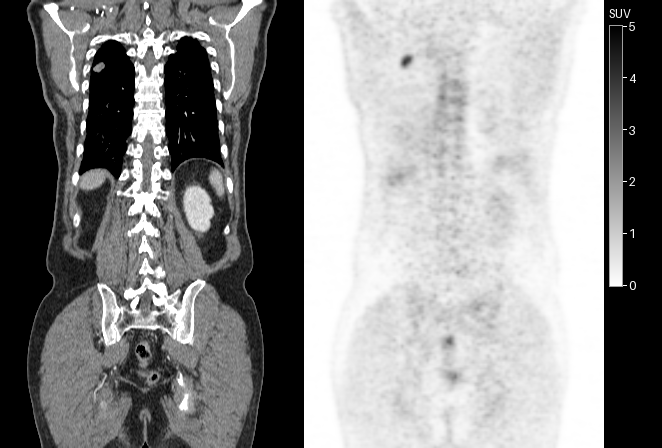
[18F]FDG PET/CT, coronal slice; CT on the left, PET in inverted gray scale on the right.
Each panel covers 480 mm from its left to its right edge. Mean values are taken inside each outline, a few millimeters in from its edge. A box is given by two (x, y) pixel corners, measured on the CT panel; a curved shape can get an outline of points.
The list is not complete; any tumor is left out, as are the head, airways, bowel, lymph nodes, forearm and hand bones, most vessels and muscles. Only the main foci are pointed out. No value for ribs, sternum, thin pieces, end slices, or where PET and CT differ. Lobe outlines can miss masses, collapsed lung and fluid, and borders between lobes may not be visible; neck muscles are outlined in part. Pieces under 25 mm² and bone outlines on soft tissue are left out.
The plane lies in the back part of the trunk.
| Structure | Location | Uptake |
|---|---|---|
| left kidney | (183, 186)-(213, 231) | - |
| liver | (80, 171)-(105, 190) | - |
| left lower lobe | (164, 45)-(222, 170) | SUVmean 0.5 |
| right lower lobe | (80, 56)-(134, 177) | SUVmean 0.8 |
| left upper lobe | outline (185, 36) (196, 39) (201, 48) (204, 49) (207, 63) (202, 61) (189, 46) (178, 44) (181, 37) | - |
| right upper lobe | (91, 39)-(126, 76) | SUVmean 0.8 |
| spleen | (209, 169)-(223, 196) | - |
| left deep back muscles | (152, 217)-(186, 284) and (151, 0)-(170, 33) | SUVmean 0.7 |
| right deep back muscles | (99, 208)-(139, 291) and (123, 4)-(144, 35) | SUVmean 0.6 |
| left gluteus maximus | (170, 306)-(250, 447) | SUVmean 0.5 |
| right gluteus maximus | (43, 292)-(126, 447) | SUVmean 0.6 |
| left gluteus medius | (195, 285)-(219, 346) | SUVmean 0.6 |
| right gluteus medius | (90, 287)-(101, 318) | SUVmean 0.5 |
| left ilium | (176, 279)-(204, 342) | SUVmean 1.0 |
| left ischium | (179, 394)-(187, 410) | - |
| left hip bone | (176, 373)-(183, 385) | - |
| right ilium | (98, 283)-(119, 344) | SUVmean 1.0 |
| sacrum | (115, 291)-(178, 340) | SUVmean 0.9 |
| left scapula | outline (242, 0) (259, 0) (259, 3) (251, 6) (241, 20) (237, 21) (228, 30) (229, 40) (233, 45) (234, 81) (233, 89) (226, 98) (224, 96) (225, 84) (223, 83) (229, 72) (224, 48) (226, 30) (223, 25) (212, 25) (210, 19) (216, 24) (229, 24) (235, 20) (242, 6) | SUVmean 0.5 |
| right scapula | outline (47, 4) (54, 4) (57, 7) (58, 18) (66, 30) (73, 32) (74, 30) (82, 30) (87, 26) (86, 31) (74, 33) (72, 36) (72, 57) (77, 89) (73, 87) (70, 80) (72, 66) (70, 37) (52, 20) (51, 15) (45, 8) | SUVmean 0.9 |
| vertebrae (parts of 17 levels) | (143, 2)-(147, 8) and (145, 17)-(149, 25) and (143, 28)-(153, 38) and (129, 32)-(169, 50) and (153, 47)-(161, 57) and (137, 49)-(145, 57) and (138, 66)-(158, 81) and (138, 82)-(160, 96) and (137, 99)-(160, 111) and (137, 114)-(161, 128) and (137, 129)-(146, 141) and (150, 131)-(160, 143) and (134, 144)-(140, 156) and (154, 148)-(160, 158) and (130, 161)-(140, 188) and (151, 163)-(161, 183) and outline (134, 182) (137, 195) (141, 193) (150, 195) (155, 184) (158, 184) (161, 191) (167, 191) (168, 196) (165, 200) (154, 198) (151, 213) (145, 211) (144, 203) (140, 208) (140, 213) (134, 213) (135, 199) (132, 196) (117, 194) (117, 191) (122, 193) (126, 191) and (153, 204)-(159, 216) and (129, 206)-(132, 215) and (132, 214)-(153, 233) and (154, 229)-(158, 235) and (127, 231)-(130, 235) and (139, 236)-(152, 256) and (139, 259)-(152, 273) and (155, 266)-(160, 276) and (161, 272)-(164, 276) and outline (145, 277) (153, 285) (163, 283) (159, 293) (151, 288) (145, 288) (139, 293) (135, 293) (129, 297) (129, 292) (127, 291) (129, 289) (132, 291) (139, 289) | SUVmean 1.2 |
| right ribs | (112, 34)-(127, 42) and (90, 36)-(109, 44) and (86, 49)-(95, 59) and (127, 49)-(135, 55) and (134, 60)-(138, 70) and (84, 66)-(89, 76) and (135, 79)-(137, 87) and (82, 81)-(87, 91) and (135, 96)-(136, 100) and (84, 99)-(87, 111) and (134, 109)-(137, 119) and (80, 122)-(84, 130) and (132, 126)-(136, 136) and (77, 144)-(81, 156) and (127, 144)-(133, 155) and (124, 169)-(128, 179) and (73, 172)-(76, 185) and (119, 172)-(122, 179) and (73, 214)-(78, 226) | - |
| left ribs | (170, 32)-(187, 40) and (191, 32)-(208, 40) and (163, 47)-(171, 53) and (207, 47)-(215, 55) and (159, 62)-(162, 72) and (211, 62)-(217, 72) and (160, 79)-(162, 85) and (214, 81)-(219, 91) and (216, 99)-(220, 110) and (161, 111)-(163, 117) and (218, 122)-(222, 134) and (162, 127)-(164, 134) and (221, 146)-(226, 158) and (162, 146)-(167, 155) and (163, 169)-(170, 179) and (228, 178)-(231, 192) and (224, 225)-(228, 233) | - |
Focal uptake in the right lung field, in or next to the right upper lobe, at (98, 56)-(106, 65): peak SUV 3.8 in this picture.